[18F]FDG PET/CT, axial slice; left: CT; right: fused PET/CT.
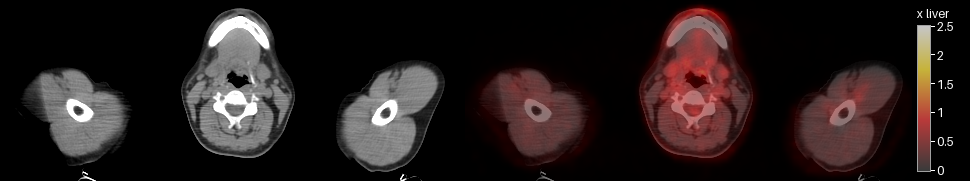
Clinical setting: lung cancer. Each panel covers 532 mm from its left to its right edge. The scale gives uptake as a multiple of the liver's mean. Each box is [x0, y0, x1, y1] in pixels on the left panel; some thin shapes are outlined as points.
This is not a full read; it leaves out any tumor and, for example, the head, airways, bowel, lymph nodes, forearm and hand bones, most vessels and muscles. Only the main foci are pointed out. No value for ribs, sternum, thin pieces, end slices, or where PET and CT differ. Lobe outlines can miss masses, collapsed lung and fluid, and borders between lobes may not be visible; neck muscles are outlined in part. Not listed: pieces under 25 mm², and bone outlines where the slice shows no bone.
Level of the middle cervical spine.
Anatomy and uptake:
- Left humerus: [372, 100, 397, 125]; mean uptake 0.3 times the liver's
- Right humerus: [67, 100, 92, 121]; mean uptake 0.2 times the liver's
- Cervical vertebra: [214, 91, 256, 127] and [252, 96, 257, 100]